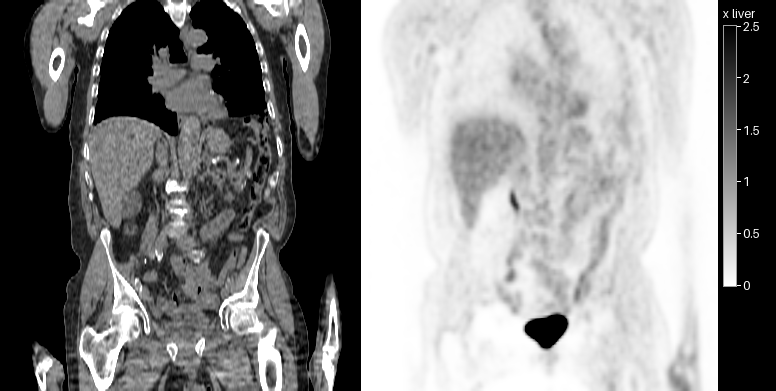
18F-FDG PET/CT, coronal view; CT on the left, PET in inverted gray scale on the right.
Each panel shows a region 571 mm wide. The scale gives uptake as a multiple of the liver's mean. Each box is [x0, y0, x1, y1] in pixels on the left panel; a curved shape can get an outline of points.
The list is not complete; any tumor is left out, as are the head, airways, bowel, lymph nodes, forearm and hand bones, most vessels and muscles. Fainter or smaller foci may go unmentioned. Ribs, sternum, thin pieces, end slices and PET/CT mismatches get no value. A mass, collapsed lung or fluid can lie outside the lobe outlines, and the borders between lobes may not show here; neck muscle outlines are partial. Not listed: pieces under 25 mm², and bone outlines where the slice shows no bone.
The plane lies in the middle of the trunk.
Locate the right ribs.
At [165, 6, 167, 12] and [113, 9, 120, 18] and [101, 28, 107, 40] and [97, 47, 102, 58] and [93, 66, 98, 74] and [92, 84, 97, 96] and [89, 106, 93, 124] and [84, 144, 88, 159] and [86, 172, 90, 184].
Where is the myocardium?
At [208, 97, 225, 118].
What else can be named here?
Right iliopsoas: outline 151,213 155,213 156,216 155,234 150,249 142,256 139,265 132,266 131,271 134,278 134,287 132,287 120,274 116,268 116,263 119,266 123,266 124,263 131,263 135,259 144,228; mean uptake 0.2 times the liver's
Right common iliac vein: [154, 231, 165, 249]
Right femur: [79, 313, 139, 390]; mean uptake 0.1 times the liver's
Left femur: [230, 307, 281, 390]; mean uptake 0.2 times the liver's
Right adrenal gland: [162, 138, 166, 146]
Left gluteus minimus: [258, 263, 274, 315]; mean uptake 0.4 times the liver's
Inferior vena cava: [155, 144, 167, 180]
Right inferior pubic (ischiopubic) ramus: [167, 341, 177, 359]
Left pubic bone: [195, 338, 204, 356]
Right gluteus minimus: outline 106,269 111,272 114,285 112,306 105,321 102,321 97,327 91,327 92,322 97,321 105,299; mean uptake 0.3 times the liver's
Left ilium and acetabulum: outline 259,228 265,231 265,234 268,235 268,240 257,269 256,290 258,299 256,306 244,306 243,309 238,309 232,318 228,316 227,327 222,327 219,315 220,307 228,297 232,297 233,294 240,294 247,284 249,272 257,255; mean uptake 0.4 times the liver's
Left common iliac vein: [176, 238, 194, 249]
Right iliac artery: [149, 250, 156, 259] and [136, 282, 142, 290]
Right middle lobe: [98, 84, 159, 105]; mean uptake 0.3 times the liver's
Right kidney: [128, 197, 137, 212]
Left upper lobe: [191, 0, 265, 115]; mean uptake 0.3 times the liver's
Left scapula: [255, 0, 289, 15]; mean uptake 0.4 times the liver's
Left iliopsoas: outline 254,241 256,244 255,259 249,269 246,281 238,293 229,293 225,287 226,282 231,275 238,275 241,269 244,268 249,259; mean uptake 0.3 times the liver's
Liver: [90, 116, 160, 227]; here 1.0 times the whole liver's mean
Left adrenal gland: [202, 147, 209, 168]
Left humerus: [296, 25, 309, 71] and [289, 0, 299, 5]; mean uptake 0.3 times the liver's
Right scapula: outline 87,0 112,0 112,2 105,2 101,8 97,9 90,27 87,24 80,24 78,21 80,16 89,15 90,6; mean uptake 0.3 times the liver's
Right ilium and acetabulum: outline 102,228 107,228 109,231 109,255 113,265 118,274 122,275 126,284 132,288 139,302 142,303 148,319 148,334 144,331 142,321 136,321 130,315 115,315 113,312 115,299 114,278 100,237; mean uptake 0.2 times the liver's
Right gluteus medius: [80, 241, 104, 327]; mean uptake 0.2 times the liver's
Pulmonary artery: [154, 69, 183, 87] and [192, 56, 206, 68]; mean uptake 0.8 times the liver's
Left ribs: [227, 3, 240, 12] and [187, 6, 189, 12] and [247, 25, 253, 33] and [256, 44, 262, 55] and [261, 63, 266, 71] and [263, 81, 269, 90] and [268, 103, 273, 118] and [277, 138, 281, 155] and [273, 172, 277, 177]
Urinary bladder: [165, 313, 207, 337]; peak above 2.5 times the liver's mean, the top of the scale
Left external iliac vein: [221, 288, 228, 299]
Stomach: [206, 128, 230, 152]; mean uptake 0.8 times the liver's
Left kidney: [224, 191, 235, 202]
Left atrium: [168, 81, 213, 112]; mean uptake 0.8 times the liver's
Right lower lobe: [94, 97, 177, 134]; mean uptake 0.4 times the liver's
Vertebrae (parts of four levels): [170, 0, 186, 8] and [170, 9, 185, 24] and [176, 200, 181, 202] and [171, 210, 186, 224]; mean uptake 0.8 times the liver's
Right upper lobe: [98, 0, 177, 96]; mean uptake 0.2 times the liver's
Pancreas: [230, 166, 248, 190]
Aorta: [178, 116, 199, 177] and [188, 31, 206, 43]; mean uptake 0.8 times the liver's
Left iliac artery: [189, 250, 204, 259] and [225, 278, 229, 287]
Right external iliac vein: [141, 288, 147, 299]
Right humerus: [49, 47, 63, 80]; mean uptake 0.3 times the liver's
Left gluteus medius: [266, 247, 287, 312]; mean uptake 0.3 times the liver's
Increased uptake in or close to the urinary bladder lies at [164, 316, 206, 346]; peak above 2.5 times the liver's mean, the top of the scale.
Further areas of uptake in the abdomen or pelvis: [152, 200, 154, 205]; peak uptake 2.1 times the liver's mean.